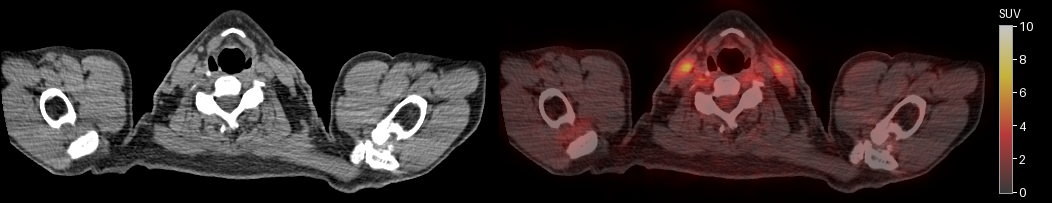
[18F]FDG PET/CT, transverse slice; left: CT; right: fused PET/CT.
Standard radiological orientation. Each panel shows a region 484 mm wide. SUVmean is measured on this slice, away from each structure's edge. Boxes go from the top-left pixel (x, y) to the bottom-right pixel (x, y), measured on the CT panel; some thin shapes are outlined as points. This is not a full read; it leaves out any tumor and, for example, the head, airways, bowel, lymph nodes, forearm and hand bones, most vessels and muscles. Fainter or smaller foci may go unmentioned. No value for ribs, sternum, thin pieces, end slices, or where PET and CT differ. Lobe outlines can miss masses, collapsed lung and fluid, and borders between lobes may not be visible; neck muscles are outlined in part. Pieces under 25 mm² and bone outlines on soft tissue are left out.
Middle of the neck.
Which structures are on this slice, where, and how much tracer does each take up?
Anatomy and uptake:
Left clavicle: (352, 143) to (363, 162)
Left humerus: (371, 95) to (426, 147); SUVmean 0.9
Right humerus: (40, 87) to (74, 127); SUVmean 0.8
Left scapula: (363, 136) to (397, 169); SUVmean 0.7
Right scapula: (69, 131) to (97, 157); SUVmean 1.1
Cervical vertebrae (parts of two levels): (215, 76) to (240, 93) and (246, 78) to (263, 86) and outline (254, 87) (259, 88) (262, 97) (241, 109) (234, 118) (236, 127) (218, 113) (208, 113) (197, 107) (197, 94) (202, 93) (230, 114) (245, 92); SUVmean 1.5
Focal uptake in the middle of the neck, right of the midline, in front of the spine, at (175, 59) to (212, 84): peak SUV 6.6 in this picture. Focal uptake in the middle of the neck, far left of the midline, at (272, 59) to (287, 77): peak SUV 5.3 in this picture. There is a focus of increased uptake in the middle of the neck, left of the midline, next to the spine (peak SUV 3.6 in this picture), at (244, 72) to (262, 81). At the edge of a vertebra, degenerative change or muscle can take up FDG; infection, inflammation or a tumor can look the same.